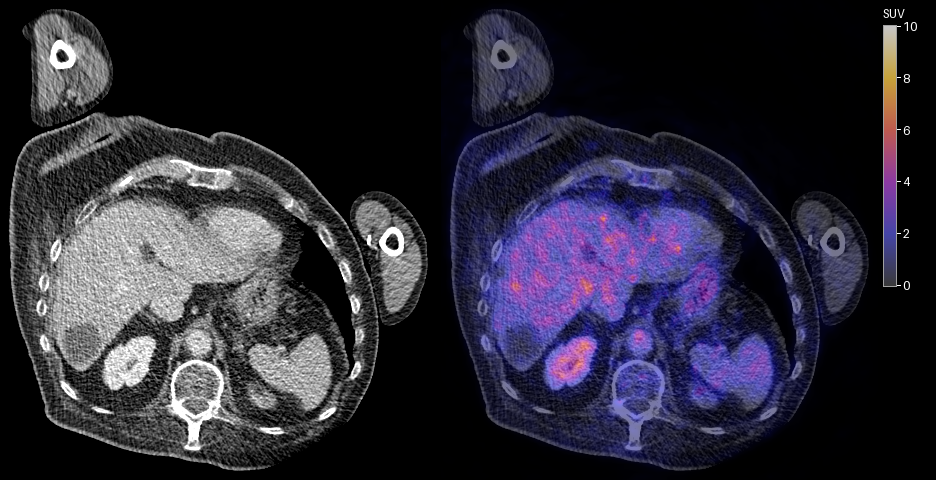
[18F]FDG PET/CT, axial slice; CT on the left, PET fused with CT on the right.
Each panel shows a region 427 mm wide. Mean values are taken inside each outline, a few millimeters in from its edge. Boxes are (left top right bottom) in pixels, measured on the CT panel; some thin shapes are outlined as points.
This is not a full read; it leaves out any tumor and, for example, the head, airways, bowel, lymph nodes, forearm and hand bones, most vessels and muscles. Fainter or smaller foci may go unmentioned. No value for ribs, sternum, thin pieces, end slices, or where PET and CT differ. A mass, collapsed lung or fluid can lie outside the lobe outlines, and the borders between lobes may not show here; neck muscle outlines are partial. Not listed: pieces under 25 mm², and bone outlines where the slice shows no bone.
Level of the lung bases and upper abdomen.
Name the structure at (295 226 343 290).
Left upper lobe, SUVmean about 0.1.
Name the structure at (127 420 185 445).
Right deep back muscles, SUVmean about 0.7.
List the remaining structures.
Spleen: (249 336 331 410); SUVmean about 2.2
Left lower lobe: outline 317,288 345,292 354,332 351,361 340,323
Left kidney: (247 383 276 408)
Right ventricle: (203 206 270 250); SUVmean about 2.4
Left ribs: (286 200 303 219) and (320 229 331 245) and (338 262 350 281) and (351 295 359 311) and (355 328 363 339) and (351 362 360 378) and (320 408 334 418) and (261 428 283 433)
Stomach: (229 265 283 325); SUVmean about 2.6
Left adrenal gland: (232 331 243 351)
Right kidney: (103 336 154 388); SUVmean about 4.1
Myocardium: (250 226 282 254)
Vertebra: (167 360 237 450); SUVmean about 1.6
Liver: (52 200 249 370); SUVmean about 2.9
Right humerus: (49 40 75 68); SUVmean about 0.3
Sternum: (201 172 215 185)
Right adrenal gland: (141 311 159 322)
Left humerus: (379 227 403 255); SUVmean about 0.4
Inferior vena cava: (150 295 183 321); SUVmean about 2.6
Left deep back muscles: (201 423 259 453); SUVmean about 0.5
Right ribs: (77 200 96 221) and (50 240 60 259) and (40 275 48 288) and (37 300 45 313) and (41 336 48 350) and (61 382 76 398) and (93 406 108 411)
Aorta: (186 329 211 356); SUVmean about 2.9
Increased uptake in or close to the right kidney lies at (118 357 128 362), (131 357 142 373) and (134 342 148 354); highest among them: peak SUV 6.2 in this picture.